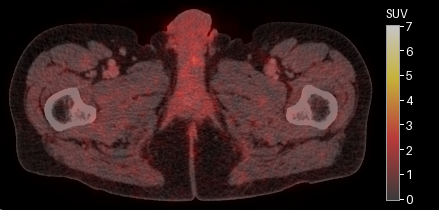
FDG PET/CT, axial view; fused image.
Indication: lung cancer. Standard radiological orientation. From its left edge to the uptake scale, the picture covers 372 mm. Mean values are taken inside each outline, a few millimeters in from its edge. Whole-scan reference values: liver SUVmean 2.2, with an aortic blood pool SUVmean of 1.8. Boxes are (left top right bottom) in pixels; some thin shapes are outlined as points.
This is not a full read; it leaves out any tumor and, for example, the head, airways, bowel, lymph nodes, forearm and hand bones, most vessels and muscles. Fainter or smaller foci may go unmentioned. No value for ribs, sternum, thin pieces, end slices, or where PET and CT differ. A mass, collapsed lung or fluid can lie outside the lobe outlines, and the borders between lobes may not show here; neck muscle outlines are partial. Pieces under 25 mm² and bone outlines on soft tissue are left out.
Level of the upper thighs, below the pelvic bones.
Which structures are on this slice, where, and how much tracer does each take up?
Left gluteus maximus, (233 140 338 182), SUVmean about 0.7. Right gluteus maximus (49 142 157 184): SUVmean about 0.8. The left femur is at (287 85 337 129), SUVmean about 0.6. Right femur, (45 87 95 130), SUVmean about 0.6.